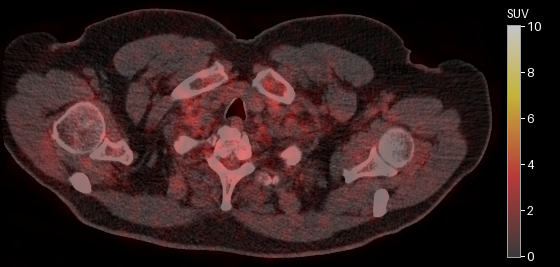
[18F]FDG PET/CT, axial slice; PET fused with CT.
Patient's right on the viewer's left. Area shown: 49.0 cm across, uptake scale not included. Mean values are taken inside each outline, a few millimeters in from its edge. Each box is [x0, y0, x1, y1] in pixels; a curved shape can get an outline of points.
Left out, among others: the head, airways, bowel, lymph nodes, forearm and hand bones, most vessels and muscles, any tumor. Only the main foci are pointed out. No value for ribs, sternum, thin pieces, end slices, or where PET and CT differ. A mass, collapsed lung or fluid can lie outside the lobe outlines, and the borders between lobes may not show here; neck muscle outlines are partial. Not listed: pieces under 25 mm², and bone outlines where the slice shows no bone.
Level of the thoracic inlet.
Left lobe of the thyroid: [242, 87, 263, 112]. Right lobe of the thyroid: [219, 87, 241, 103]. Left paraspinal muscles [235, 179, 268, 212]: mean SUV 1.1. Right paraspinal muscles, [189, 168, 220, 203], mean SUV 1.0. Left clavicle, [253, 70, 296, 103], mean SUV 2.1. The right clavicle is at [171, 63, 226, 100], mean SUV 1.6. Left humerus, [375, 127, 414, 170], mean SUV 0.7. The right humerus is at [53, 102, 105, 154], mean SUV 1.2. Left scapula [344, 146, 397, 182] and [373, 187, 388, 216]: mean SUV 1.1. Right scapula [88, 138, 132, 163] and [69, 173, 90, 192]: mean SUV 1.4. The vertebrae (parts of three levels) are at [220, 127, 237, 132] and [206, 133, 254, 209] and [258, 173, 270, 183], mean SUV 2.1. Right rib at [175, 138, 197, 154]. The left rib is at [281, 147, 299, 164].